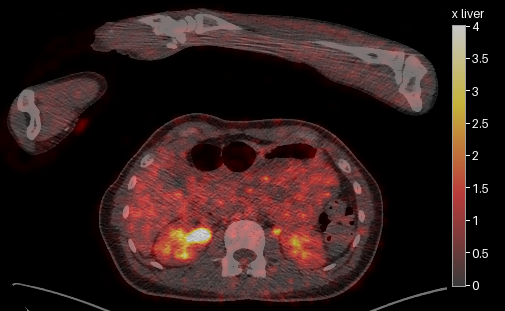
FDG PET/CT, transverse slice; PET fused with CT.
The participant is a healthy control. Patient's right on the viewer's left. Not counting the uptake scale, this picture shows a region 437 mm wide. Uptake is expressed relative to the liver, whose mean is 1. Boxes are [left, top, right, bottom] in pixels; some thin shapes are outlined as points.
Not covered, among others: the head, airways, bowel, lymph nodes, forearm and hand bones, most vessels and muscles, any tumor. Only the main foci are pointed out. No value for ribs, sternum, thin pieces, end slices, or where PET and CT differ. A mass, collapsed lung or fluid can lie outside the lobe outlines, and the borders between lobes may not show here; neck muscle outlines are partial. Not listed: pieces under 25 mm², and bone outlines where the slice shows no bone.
Abdominal level.
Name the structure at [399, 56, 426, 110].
Left humerus, mean uptake 0.2 times the liver's.
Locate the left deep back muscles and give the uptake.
At [250, 266, 317, 294]; mean uptake 0.2 times the liver's.
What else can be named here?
Left psoas: [267, 230, 278, 256]
Pancreas: [203, 179, 239, 204]; mean uptake 0.8 times the liver's
Right ribs: [141, 155, 152, 166] and [128, 176, 135, 188] and [124, 206, 127, 217] and [128, 240, 135, 251] and [151, 263, 161, 268]
Right psoas: [210, 232, 221, 254]
Left kidney: [282, 228, 325, 265]; mean uptake 1.4 times the liver's
Right humerus: [17, 90, 40, 139]; mean uptake 0.2 times the liver's
Liver: [130, 137, 196, 254] and [248, 142, 273, 151]; here 1.0 times the whole liver's mean
Vertebrae (parts of two levels): [222, 221, 264, 277] and [232, 266, 240, 274] and [248, 269, 255, 276]; mean uptake 0.7 times the liver's
Right kidney: [154, 220, 204, 264]; mean uptake 1.9 times the liver's
Inferior vena cava: [213, 202, 232, 217]
Stomach: [223, 142, 324, 179]; mean uptake 0.5 times the liver's; within 1 cm of its outline or inside it: peak uptake 2.3 times the liver's mean
Gallbladder: [167, 157, 193, 193]; mean uptake 0.5 times the liver's
Right deep back muscles: [167, 264, 240, 294]; mean uptake 0.2 times the liver's
Left ribs: [339, 161, 349, 171] and [353, 183, 360, 192] and [359, 210, 363, 220] and [353, 235, 358, 246] and [324, 264, 334, 269]
Aorta: [245, 205, 258, 217]
On PET there is increased uptake at [273, 229, 280, 234], [291, 236, 300, 253] and [302, 251, 305, 257], in or next to the left kidney (highest among them: peak uptake 3.2 times the liver's mean). On PET there is increased uptake at [164, 245, 169, 253] and [170, 227, 211, 258], in or next to the right kidney (highest among them: peak above 4 times the liver's mean, the top of the scale).